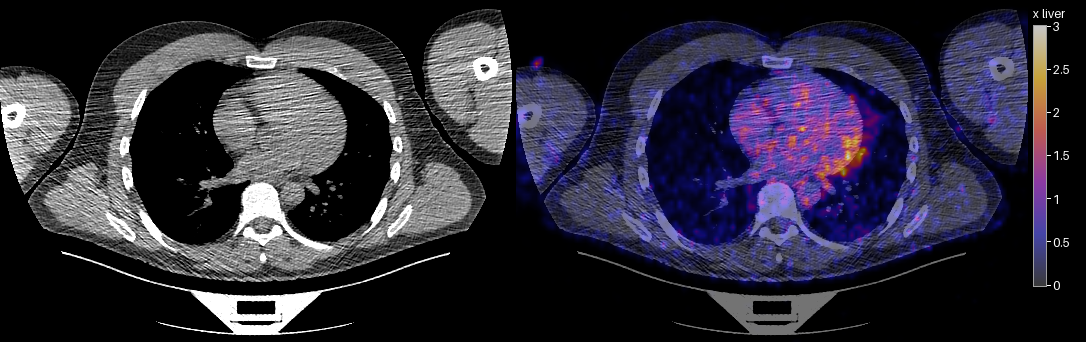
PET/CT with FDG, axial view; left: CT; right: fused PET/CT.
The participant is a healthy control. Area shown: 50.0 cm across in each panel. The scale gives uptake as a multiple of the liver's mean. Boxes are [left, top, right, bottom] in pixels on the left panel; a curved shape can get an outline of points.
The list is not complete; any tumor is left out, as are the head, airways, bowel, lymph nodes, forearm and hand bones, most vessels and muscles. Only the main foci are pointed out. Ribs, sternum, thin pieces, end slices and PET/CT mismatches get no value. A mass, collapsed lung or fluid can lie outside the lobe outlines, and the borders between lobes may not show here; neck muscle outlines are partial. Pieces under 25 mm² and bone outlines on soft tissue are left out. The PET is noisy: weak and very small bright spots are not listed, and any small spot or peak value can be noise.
Chest.
[{"structure": "left lower lobe", "location": "[288, 169, 384, 240]", "uptake": "mean uptake 0.5 times the liver's"}, {"structure": "right lower lobe", "location": "[133, 156, 246, 245]", "uptake": "mean uptake 0.4 times the liver's"}, {"structure": "right middle lobe", "location": "[130, 63, 251, 165]", "uptake": "mean uptake 0.2 times the liver's"}, {"structure": "left upper lobe", "location": "[301, 69, 392, 185]", "uptake": "mean uptake 0.5 times the liver's"}, {"structure": "myocardium", "location": "outline 320,96 334,99 344,108 348,133 347,141 333,163 311,169 306,159 319,158 334,143 337,128 332,114 321,107 300,123 281,121 304,102", "uptake": "mean uptake 1.4 times the liver's"}, {"structure": "left atrium", "location": "[238, 141, 303, 177]", "uptake": "mean uptake 0.9 times the liver's"}, {"structure": "right atrium", "location": "[212, 99, 256, 150]", "uptake": "mean uptake 1.0 times the liver's"}, {"structure": "left ventricle", "location": "[278, 108, 336, 158]", "uptake": "mean uptake 1.1 times the liver's"}, {"structure": "right ventricle", "location": "[249, 73, 322, 121]", "uptake": "mean uptake 0.9 times the liver's"}, {"structure": "aorta", "location": "[281, 183, 304, 206] and [257, 124, 275, 143]", "uptake": "mean uptake 0.9 times the liver's"}, {"structure": "left deep back muscles", "location": "[269, 238, 310, 263]", "uptake": "mean uptake 0.3 times the liver's"}, {"structure": "right deep back muscles", "location": "[217, 239, 257, 264]", "uptake": "mean uptake 0.2 times the liver's"}, {"structure": "left humerus", "location": "[473, 57, 498, 80]", "uptake": "mean uptake 0.2 times the liver's"}, {"structure": "right humerus", "location": "[1, 103, 25, 127]", "uptake": "mean uptake 0.3 times the liver's"}, {"structure": "left scapula", "location": "[388, 206, 411, 235]"}, {"structure": "right scapula", "location": "outline 108,213 127,225 134,234 132,240 120,233 111,224 106,215", "uptake": "mean uptake 0.4 times the liver's"}, {"structure": "sternum", "location": "[246, 55, 276, 67]"}, {"structure": "vertebrae (parts of two levels)", "location": "[243, 184, 280, 221] and [243, 230, 280, 244] and [260, 253, 265, 260]", "uptake": "mean uptake 0.5 times the liver's"}, {"structure": "right ribs", "location": "[132, 90, 145, 118] and [120, 138, 128, 153] and [123, 168, 131, 189] and [140, 211, 174, 249] and [236, 216, 245, 232]"}, {"structure": "left ribs", "location": "[385, 102, 394, 121] and [394, 138, 400, 150] and [391, 162, 399, 181] and [365, 199, 385, 232] and [280, 215, 325, 248]"}]